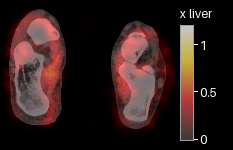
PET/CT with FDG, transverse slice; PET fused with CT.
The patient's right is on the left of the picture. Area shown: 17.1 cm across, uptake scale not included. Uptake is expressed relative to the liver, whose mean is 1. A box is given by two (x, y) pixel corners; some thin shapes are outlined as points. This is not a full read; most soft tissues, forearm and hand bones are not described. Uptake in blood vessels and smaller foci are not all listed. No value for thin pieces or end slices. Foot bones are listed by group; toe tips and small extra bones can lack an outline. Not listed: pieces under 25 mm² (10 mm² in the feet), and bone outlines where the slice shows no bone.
The slice passes through the ankles or feet.
[{"structure": "left tarsal bones", "location": "(119, 31)-(155, 121)", "uptake": "mean uptake 0.1 times the liver's"}, {"structure": "right tarsal bones", "location": "(14, 18)-(58, 115)", "uptake": "mean uptake 0.1 times the liver's"}]